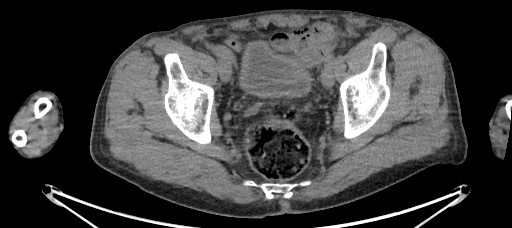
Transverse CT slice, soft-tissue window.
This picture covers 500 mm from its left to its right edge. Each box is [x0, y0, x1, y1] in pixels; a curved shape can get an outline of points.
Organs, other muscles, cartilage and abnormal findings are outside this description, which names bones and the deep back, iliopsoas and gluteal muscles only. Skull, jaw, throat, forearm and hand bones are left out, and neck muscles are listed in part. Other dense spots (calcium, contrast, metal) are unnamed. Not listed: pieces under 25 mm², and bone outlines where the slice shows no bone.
Pelvis.
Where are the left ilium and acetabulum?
At [340, 43, 389, 137].
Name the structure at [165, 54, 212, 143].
Right ilium and acetabulum.
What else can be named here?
Right gluteus minimus: [137, 59, 176, 131]
Right iliopsoas: [156, 41, 215, 84]
Sacrum: [246, 181, 296, 198] and [299, 182, 308, 185]
Left gluteus maximus: outline 440,113 446,118 448,134 438,147 383,167 336,193 325,196 308,193 308,188 336,164 381,139
Right gluteus medius: [107, 66, 144, 136]
Left gluteus medius: [406, 45, 441, 122]
Left iliopsoas: [334, 28, 391, 77]
Right gluteus maximus: outline 112,126 131,136 212,161 246,188 250,196 243,201 226,199 141,171 112,151 108,141
Left gluteus minimus: [378, 45, 409, 126]